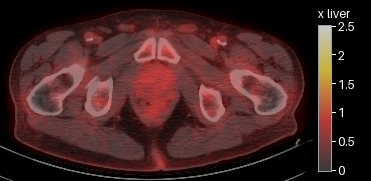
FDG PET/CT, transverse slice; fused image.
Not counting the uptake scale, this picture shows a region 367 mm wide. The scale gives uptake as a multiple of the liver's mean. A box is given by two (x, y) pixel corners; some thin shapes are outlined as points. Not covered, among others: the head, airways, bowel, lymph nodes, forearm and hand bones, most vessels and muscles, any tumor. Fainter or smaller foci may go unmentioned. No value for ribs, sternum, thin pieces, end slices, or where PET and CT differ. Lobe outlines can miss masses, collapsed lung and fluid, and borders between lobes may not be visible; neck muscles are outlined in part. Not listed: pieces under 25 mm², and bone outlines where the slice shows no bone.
The slice passes through the pelvis.
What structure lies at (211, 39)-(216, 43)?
Left femoral vein.
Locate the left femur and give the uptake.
At (230, 68)-(286, 114); mean uptake 0.3 times the liver's.
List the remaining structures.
Right femoral artery: (85, 32)-(92, 40)
Left femoral artery: (217, 35)-(226, 44)
Right gluteus maximus: (32, 118)-(140, 158); mean uptake 0.2 times the liver's
Left pubic bone: (158, 38)-(179, 63); mean uptake 0.7 times the liver's
Left gluteus maximus: (170, 116)-(266, 157); mean uptake 0.3 times the liver's
Left ischium: (199, 85)-(224, 121); mean uptake 0.6 times the liver's
Right ischium: (85, 79)-(111, 116); mean uptake 0.5 times the liver's
Right iliopsoas: (56, 41)-(82, 61); mean uptake 0.3 times the liver's
Right femur: (27, 63)-(84, 115); mean uptake 0.3 times the liver's
Left iliopsoas: (231, 45)-(256, 66); mean uptake 0.4 times the liver's
Right hip bone: (134, 38)-(155, 62); mean uptake 0.6 times the liver's